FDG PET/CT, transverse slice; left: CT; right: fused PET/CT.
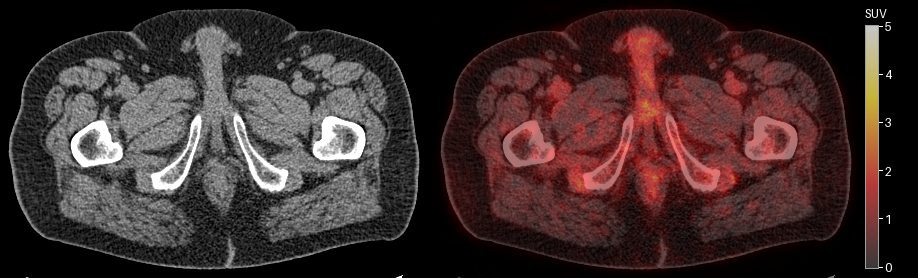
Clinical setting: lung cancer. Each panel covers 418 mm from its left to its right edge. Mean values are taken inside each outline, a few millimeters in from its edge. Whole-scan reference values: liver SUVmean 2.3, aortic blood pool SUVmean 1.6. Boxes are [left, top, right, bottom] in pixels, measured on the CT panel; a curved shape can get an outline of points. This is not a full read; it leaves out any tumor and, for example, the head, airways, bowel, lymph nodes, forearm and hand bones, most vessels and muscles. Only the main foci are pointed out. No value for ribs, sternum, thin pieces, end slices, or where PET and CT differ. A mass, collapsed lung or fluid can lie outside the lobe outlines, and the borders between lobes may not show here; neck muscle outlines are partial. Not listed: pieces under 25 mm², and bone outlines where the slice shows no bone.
The slice passes through the pelvis.
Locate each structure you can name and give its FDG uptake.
| Structure | Location | Uptake |
|---|---|---|
| left gluteus maximus | [266, 171, 375, 238] | SUVmean 0.5 |
| right gluteus maximus | [64, 176, 189, 244] | SUVmean 0.6 |
| left iliopsoas | [316, 106, 325, 116] | - |
| left inferior pubic (ischiopubic) ramus and ischium | outline 233,114 240,117 249,144 258,155 270,165 286,169 288,175 280,190 262,188 253,178 236,136 | SUVmean 1.4 |
| right inferior pubic (ischiopubic) ramus and ischium | outline 198,114 200,133 185,178 172,190 153,187 153,172 171,165 187,147 190,126 | SUVmean 1.2 |
| left femur | [313, 116, 365, 159] | SUVmean 1.1 |
| right femur | [71, 120, 121, 166] | SUVmean 1.0 |